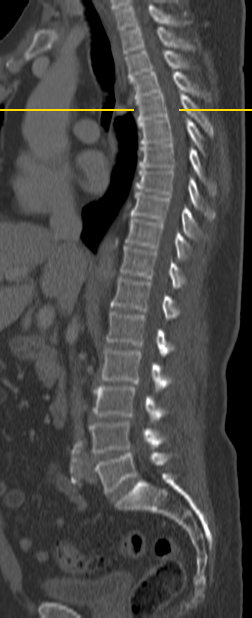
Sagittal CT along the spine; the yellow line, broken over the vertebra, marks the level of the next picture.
The slice is at T5.
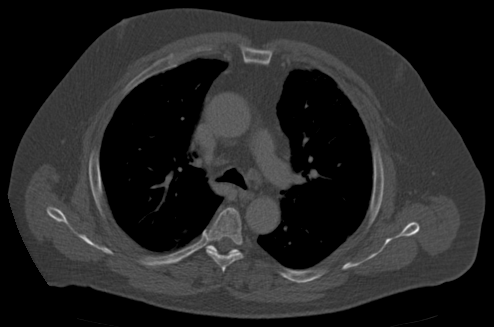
Transverse CT slice, bone window.
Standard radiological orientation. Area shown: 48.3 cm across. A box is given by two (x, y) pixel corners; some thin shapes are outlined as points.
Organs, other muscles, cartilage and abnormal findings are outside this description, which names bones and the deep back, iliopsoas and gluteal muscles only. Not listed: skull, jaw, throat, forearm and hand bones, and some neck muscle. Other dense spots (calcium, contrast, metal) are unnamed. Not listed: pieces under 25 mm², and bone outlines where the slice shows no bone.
T5 vertebra at (209, 208)-(242, 244) and (206, 249)-(243, 270). The part of T6 is at (208, 246)-(216, 250). Left 4th rib at (368, 148)-(382, 227). Left 5th rib at (280, 268)-(322, 282). Right 4th rib: outline (171, 55) (176, 65) (151, 74) (130, 90) (123, 91) (135, 77) (151, 68) (157, 61). Right 5th rib: (89, 154)-(103, 216). Right 6th rib: outline (204, 231) (207, 232) (207, 243) (185, 257) (169, 263) (143, 262) (146, 258) (170, 255) (193, 245) (200, 240). Sternum at (242, 45)-(271, 64). The left scapula is at outline (410, 222) (416, 222) (419, 226) (415, 233) (395, 237) (372, 257) (350, 267) (342, 267) (348, 262) (360, 261) (378, 251) (388, 238) (397, 235). Right scapula at outline (49, 206) (59, 209) (76, 231) (111, 252) (89, 244) (72, 232) (64, 222) (51, 217) (47, 212). Left deep back muscles at (229, 263)-(268, 290). Right deep back muscles: (177, 258)-(217, 285).